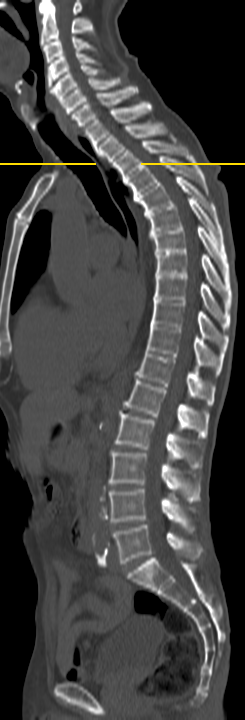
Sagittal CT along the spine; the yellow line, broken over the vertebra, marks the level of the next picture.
The line runs through the body of T3.
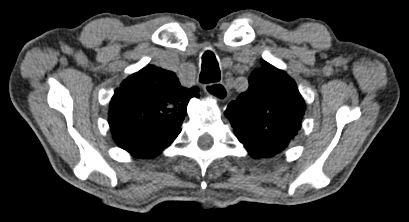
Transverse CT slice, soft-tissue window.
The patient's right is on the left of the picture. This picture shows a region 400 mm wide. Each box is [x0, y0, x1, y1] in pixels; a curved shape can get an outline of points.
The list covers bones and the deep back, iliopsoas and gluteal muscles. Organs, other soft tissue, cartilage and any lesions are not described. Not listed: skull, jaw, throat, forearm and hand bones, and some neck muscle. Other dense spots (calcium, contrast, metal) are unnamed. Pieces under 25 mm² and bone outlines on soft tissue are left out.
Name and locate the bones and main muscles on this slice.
Part of T2: [191, 98, 200, 103]. T3 at [188, 101, 222, 132]. Part of T4 at outline 194,131 200,133 196,139 200,150 209,150 214,145 213,134 218,132 221,142 234,149 236,155 213,159 203,172 192,156 174,153 191,142. Left rib 1 at [262, 52, 286, 68]. Left rib 2: [299, 86, 313, 102]. Left rib 3: [302, 120, 312, 134]. Left rib 4 at [224, 126, 245, 154] and [287, 147, 301, 160]. The right rib 1 is at [125, 58, 149, 72]. Right rib 2: [99, 90, 112, 103]. The right rib 3 is at [99, 120, 107, 134]. The right rib 4 is at [110, 147, 130, 162] and [174, 127, 185, 143] and [165, 145, 173, 154]. Left clavicle at [224, 20, 254, 45]. Right clavicle at [151, 23, 187, 49]. Left scapula at outline 342,105 358,107 360,114 344,125 324,162 323,171 328,182 321,187 303,183 290,193 291,183 331,141 336,131 336,112. Right scapula: outline 49,78 68,90 73,101 73,125 104,154 115,173 114,184 99,171 92,171 83,179 76,175 74,168 80,157 79,149 68,132 64,115 48,103. Left paraspinal muscles: [210, 158, 241, 182]. The right paraspinal muscles are at [167, 158, 198, 182].